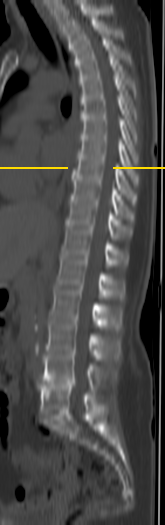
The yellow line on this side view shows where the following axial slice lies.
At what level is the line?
The line runs through the body of T9.
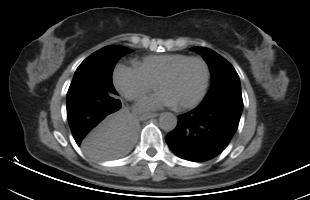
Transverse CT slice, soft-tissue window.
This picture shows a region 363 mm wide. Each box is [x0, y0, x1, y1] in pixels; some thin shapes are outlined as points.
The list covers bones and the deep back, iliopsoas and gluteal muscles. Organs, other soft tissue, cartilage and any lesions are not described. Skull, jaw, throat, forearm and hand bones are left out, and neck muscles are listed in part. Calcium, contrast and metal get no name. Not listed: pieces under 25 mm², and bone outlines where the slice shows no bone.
[{"structure": "part of T8", "location": "[149, 163, 156, 170]"}, {"structure": "T9 vertebra", "location": "outline 150,124 159,130 162,152 173,165 160,158 143,157 131,164 131,160 141,151 141,133"}, {"structure": "left 5th rib", "location": "[235, 66, 243, 79]"}, {"structure": "left 6th rib", "location": "[242, 92, 248, 107]"}, {"structure": "left 7th rib", "location": "[238, 117, 243, 132]"}, {"structure": "left 8th rib", "location": "[217, 146, 230, 161]"}, {"structure": "left 9th rib", "location": "[164, 147, 201, 166]"}, {"structure": "right 5th rib", "location": "[71, 59, 82, 71]"}, {"structure": "right 6th rib", "location": "[61, 81, 69, 96]"}, {"structure": "right 7th rib", "location": "[62, 106, 65, 122]"}, {"structure": "right 8th rib", "location": "[70, 137, 83, 157]"}, {"structure": "right 9th rib", "location": "[103, 158, 130, 165] and [134, 148, 138, 155]"}, {"structure": "sternum", "location": "[152, 44, 164, 51]"}, {"structure": "left scapula", "location": "[231, 147, 242, 157]"}, {"structure": "right scapula", "location": "[54, 132, 66, 145]"}, {"structure": "left deep back muscles", "location": "[156, 164, 188, 178]"}, {"structure": "right deep back muscles", "location": "[119, 162, 148, 176]"}]